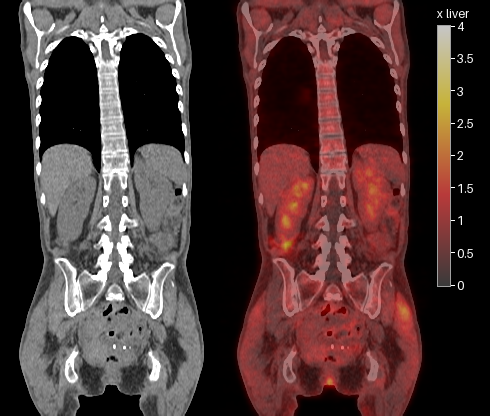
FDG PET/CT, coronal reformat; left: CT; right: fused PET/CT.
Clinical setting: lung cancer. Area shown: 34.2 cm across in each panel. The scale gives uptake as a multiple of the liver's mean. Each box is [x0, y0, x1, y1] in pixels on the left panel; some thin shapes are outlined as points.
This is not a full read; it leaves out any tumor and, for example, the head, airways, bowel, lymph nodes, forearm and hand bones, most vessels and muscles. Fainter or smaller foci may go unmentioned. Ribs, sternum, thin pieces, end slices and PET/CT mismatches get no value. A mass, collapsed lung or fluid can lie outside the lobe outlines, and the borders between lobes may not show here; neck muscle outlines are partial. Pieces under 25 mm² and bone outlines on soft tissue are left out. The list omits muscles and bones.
The plane lies in the back part of the trunk.
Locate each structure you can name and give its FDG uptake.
The left kidney is at [137, 174, 172, 220], mean uptake 1.4 times the liver's. Right kidney [57, 178, 94, 239]: mean uptake 1.4 times the liver's. The liver is at [41, 144, 92, 214], mean uptake on this slice 1.0 times the whole liver's mean. Left lower lobe [119, 54, 183, 164]: mean uptake 0.3 times the liver's. Right lower lobe [40, 60, 99, 170]: mean uptake 0.3 times the liver's. Left upper lobe, [121, 36, 167, 63], mean uptake 0.3 times the liver's. Right upper lobe, [41, 37, 92, 95], mean uptake 0.3 times the liver's. Spleen [140, 144, 183, 183]: mean uptake 1.0 times the liver's.
On PET there is increased uptake at [65, 215, 70, 224], [65, 242, 73, 248] and [73, 202, 78, 207], in or next to the right kidney (brightest of these: peak uptake 2.7 times the liver's mean).
Further areas of uptake in the abdomen or pelvis: [109, 380, 112, 383]; peak uptake 2.2 times the liver's mean.